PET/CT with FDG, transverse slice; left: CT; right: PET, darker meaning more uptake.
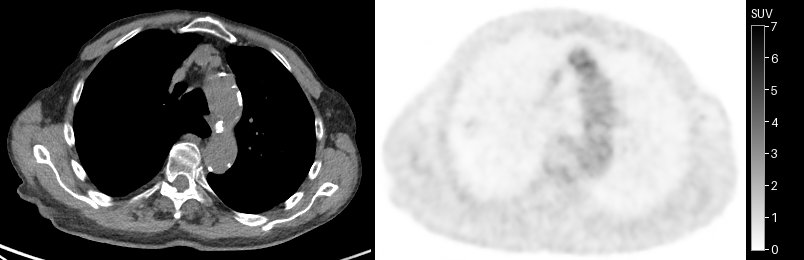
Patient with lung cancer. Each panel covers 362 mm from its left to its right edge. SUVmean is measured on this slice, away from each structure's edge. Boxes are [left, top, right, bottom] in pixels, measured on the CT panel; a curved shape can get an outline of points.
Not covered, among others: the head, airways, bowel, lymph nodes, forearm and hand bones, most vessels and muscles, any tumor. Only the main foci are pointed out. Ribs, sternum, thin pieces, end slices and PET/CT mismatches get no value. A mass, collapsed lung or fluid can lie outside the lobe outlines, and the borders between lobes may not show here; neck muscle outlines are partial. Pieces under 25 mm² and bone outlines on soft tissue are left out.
Thoracic level.
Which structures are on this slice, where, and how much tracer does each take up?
Structures:
- Lower lobe of the left lung: [207, 174, 277, 213]; mean SUV 0.4
- Lower lobe of the right lung: [86, 164, 129, 194]
- Upper lobe of the left lung: [226, 48, 314, 202]; mean SUV 0.4
- Upper lobe of the right lung: [75, 31, 209, 190]; mean SUV 0.4
- Aorta: [203, 77, 242, 171]; mean SUV 2.0
- Left paraspinal muscles: [183, 201, 211, 223]; mean SUV 0.8
- Right paraspinal muscles: [141, 198, 172, 219]; mean SUV 1.0
- Left scapula: outline 327,182 336,186 331,194 319,194 305,211 289,220 263,229 262,227 269,221 289,218 305,209 318,189
- Right scapula: outline 37,145 43,146 48,151 61,182 72,192 91,199 97,206 76,197 61,185 51,166 36,159 34,147
- Sternum: [180, 17, 234, 42]
- Vertebrae (parts of two levels): [173, 143, 200, 163] and [161, 153, 210, 207] and [175, 210, 180, 217]; mean SUV 1.4
- Right ribs: [114, 31, 136, 48] and [73, 84, 81, 105] and [65, 126, 74, 146] and [73, 162, 85, 180] and [141, 186, 158, 196] and [91, 193, 111, 205]
- Left ribs: [274, 52, 290, 71] and [315, 121, 321, 139] and [308, 163, 319, 179] and [198, 172, 211, 191] and [285, 194, 300, 209] and [233, 211, 264, 225]